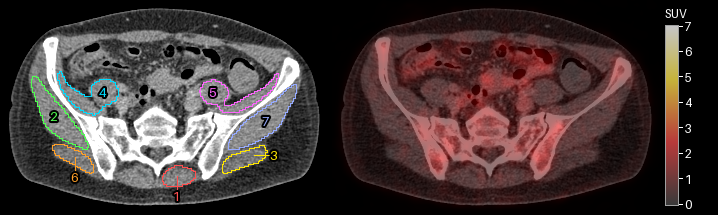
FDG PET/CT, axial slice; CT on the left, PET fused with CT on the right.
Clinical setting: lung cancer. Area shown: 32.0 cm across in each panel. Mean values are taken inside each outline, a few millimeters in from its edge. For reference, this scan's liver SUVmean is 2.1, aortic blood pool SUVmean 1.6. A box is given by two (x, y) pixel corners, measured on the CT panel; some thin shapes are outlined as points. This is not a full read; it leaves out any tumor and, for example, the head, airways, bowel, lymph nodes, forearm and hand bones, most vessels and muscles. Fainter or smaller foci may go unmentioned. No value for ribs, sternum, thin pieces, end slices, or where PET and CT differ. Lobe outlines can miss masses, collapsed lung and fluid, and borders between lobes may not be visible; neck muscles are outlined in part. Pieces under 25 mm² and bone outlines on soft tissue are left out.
Pelvic level.
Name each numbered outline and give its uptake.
1: left deep back muscles, SUVmean about 0.7
2: right gluteus medius, SUVmean about 0.6
3: left gluteus maximus, SUVmean about 0.5
4: right iliopsoas, SUVmean about 0.7
5: left iliopsoas, SUVmean about 0.6
6: right gluteus maximus, SUVmean about 0.5
7: left gluteus medius, SUVmean about 0.6
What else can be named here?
Left iliac artery: (194, 87)-(199, 93)
Right iliac artery: (117, 84)-(125, 92)
Left iliac vein: (185, 96)-(202, 110)
Right iliac vein: (114, 96)-(127, 107)
Right deep back muscles: (117, 164)-(151, 186); SUVmean about 0.6
Right gluteus minimus: (40, 59)-(45, 80)
Left ilium: outline (288, 56) (298, 64) (295, 80) (233, 128) (222, 147) (215, 172) (203, 178) (199, 159) (217, 130) (214, 114) (238, 116) (259, 104) (276, 86) (283, 61); SUVmean about 1.7
Right ilium: outline (52, 36) (58, 37) (54, 72) (59, 89) (75, 110) (95, 117) (98, 135) (115, 159) (110, 180) (100, 173) (79, 121) (49, 84) (43, 42); SUVmean about 1.6
Sacrum: (97, 107)-(213, 175); SUVmean about 1.5